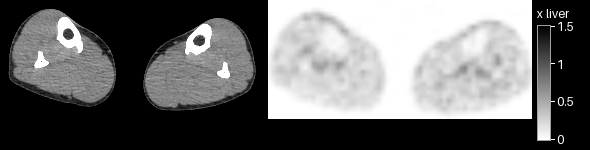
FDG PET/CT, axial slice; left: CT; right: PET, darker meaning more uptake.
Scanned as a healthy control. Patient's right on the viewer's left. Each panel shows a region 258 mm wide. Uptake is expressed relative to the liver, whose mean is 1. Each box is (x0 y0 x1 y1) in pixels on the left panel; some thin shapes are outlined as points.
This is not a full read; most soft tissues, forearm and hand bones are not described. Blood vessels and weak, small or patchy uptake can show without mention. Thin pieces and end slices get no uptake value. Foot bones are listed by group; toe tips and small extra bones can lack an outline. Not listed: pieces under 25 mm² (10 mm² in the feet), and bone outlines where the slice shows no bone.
Lower legs.
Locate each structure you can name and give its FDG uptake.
[{"structure": "left fibula", "location": "(217 63 229 78)"}, {"structure": "right fibula", "location": "(35 51 47 67)"}, {"structure": "left tibia", "location": "(185 24 211 54)", "uptake": "mean uptake 0.2 times the liver's"}, {"structure": "right tibia", "location": "(57 17 82 52)", "uptake": "mean uptake 0.1 times the liver's"}]